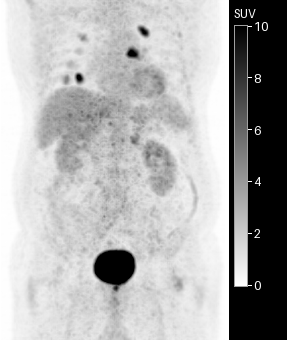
FDG PET of the trunk, maximum intensity projection, seen from the front, from the shoulders to the upper thighs; darker means more uptake.
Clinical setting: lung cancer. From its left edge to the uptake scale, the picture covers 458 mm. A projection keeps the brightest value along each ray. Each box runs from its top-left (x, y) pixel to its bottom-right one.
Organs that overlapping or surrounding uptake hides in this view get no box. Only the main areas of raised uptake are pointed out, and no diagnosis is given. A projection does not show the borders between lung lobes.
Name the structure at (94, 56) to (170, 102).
Heart, SUV up to 5.4 here.
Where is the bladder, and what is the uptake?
At (92, 248) to (136, 292); peak above the display maximum of SUV 10.
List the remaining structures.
Left kidney: (139, 137) to (180, 196); SUV up to 5.9 here
Liver: (36, 86) to (131, 151); around SUV 3.6 as projected
Right kidney: (52, 122) to (95, 178); SUV up to 5.2 here
Spleen: (144, 92) to (192, 132); around SUV 2.7 as projected
A focus of increased uptake lies over the pulmonary artery, at (124, 45) to (140, 60); peak above the display maximum of SUV 10. A focus of increased uptake lies in the right lung field, in or next to the lower lobe of the right lung, at (74, 72) to (84, 84); peak above the display maximum of SUV 10. A focus of increased uptake lies in the left lung field, in or next to the upper lobe of the left lung, at (137, 24) to (149, 37); peak above the display maximum of SUV 10. A focus of increased uptake lies over the left adrenal, at (130, 136) to (138, 144); SUV up to 6.3 here. Focal uptake over the liver, at (99, 108) to (107, 117): SUV up to 6.1 here.